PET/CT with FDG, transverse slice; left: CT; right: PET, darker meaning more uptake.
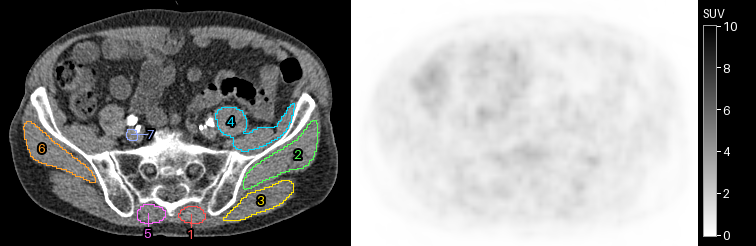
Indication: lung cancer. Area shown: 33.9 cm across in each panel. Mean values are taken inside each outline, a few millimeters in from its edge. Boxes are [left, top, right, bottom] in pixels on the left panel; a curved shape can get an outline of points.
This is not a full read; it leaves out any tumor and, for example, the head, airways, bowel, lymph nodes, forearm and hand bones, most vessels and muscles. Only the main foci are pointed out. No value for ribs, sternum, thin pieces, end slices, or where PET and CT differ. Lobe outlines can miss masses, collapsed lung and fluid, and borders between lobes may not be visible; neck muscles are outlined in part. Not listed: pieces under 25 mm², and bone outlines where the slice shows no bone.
Pelvic level.
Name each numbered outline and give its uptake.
1: left deep back muscles, SUVmean 0.8
2: left gluteus medius, SUVmean 0.8
3: left gluteus maximus, SUVmean 0.8
4: left iliopsoas, SUVmean 1.1
5: right deep back muscles, SUVmean 0.9
6: right gluteus medius, SUVmean 0.8
7: right iliac vein
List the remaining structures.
Left iliac artery: [207, 118, 214, 126]
Right iliac artery: [126, 115, 136, 125]
Left iliac vein: [203, 127, 216, 139]
Right gluteus maximus: [47, 172, 112, 219]; SUVmean 0.8
Right iliopsoas: [53, 106, 123, 151]; SUVmean 1.1
Left ilium: outline 302,94 309,95 315,103 306,124 284,144 248,165 232,205 218,214 210,214 208,204 230,165 231,154 255,155 283,137 293,122; SUVmean 1.3
Right ilium: outline 41,86 55,124 65,137 92,154 109,152 115,173 129,194 129,216 121,216 105,202 104,191 92,165 41,124 30,99 35,89; SUVmean 1.2
Sacrum: [110, 132, 230, 216]; SUVmean 1.4